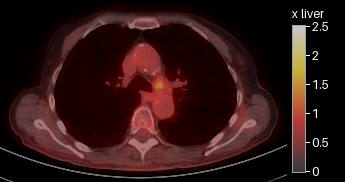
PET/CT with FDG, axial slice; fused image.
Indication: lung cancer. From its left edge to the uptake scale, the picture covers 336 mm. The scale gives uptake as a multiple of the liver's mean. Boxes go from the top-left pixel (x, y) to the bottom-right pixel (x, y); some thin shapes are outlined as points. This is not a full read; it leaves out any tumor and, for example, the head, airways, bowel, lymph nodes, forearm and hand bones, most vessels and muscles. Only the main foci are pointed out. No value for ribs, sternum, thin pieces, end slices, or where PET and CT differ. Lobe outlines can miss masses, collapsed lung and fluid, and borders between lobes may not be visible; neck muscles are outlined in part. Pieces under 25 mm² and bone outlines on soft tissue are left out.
The slice passes through the chest.
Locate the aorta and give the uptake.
At (136, 45) to (159, 72) and (153, 92) to (173, 118); mean uptake 0.7 times the liver's.
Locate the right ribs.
At (84, 22) to (101, 36) and (53, 65) to (61, 83) and (49, 95) to (54, 110) and (57, 121) to (65, 133) and (75, 142) to (90, 151).
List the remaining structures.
Left ribs: (188, 23) to (206, 38) and (228, 66) to (236, 81) and (237, 92) to (241, 105) and (229, 115) to (236, 126) and (209, 133) to (222, 146)
Left deep back muscles: (147, 147) to (171, 161); mean uptake 0.4 times the liver's
Left upper lobe: (144, 24) to (235, 127); mean uptake 0.2 times the liver's
Right scapula: outline (37, 119) (43, 121) (59, 141) (71, 146) (83, 156) (80, 156) (68, 147) (59, 143) (46, 129) (38, 128) (34, 123)
Vertebra: (131, 107) to (154, 133) and (129, 140) to (157, 157); mean uptake 0.7 times the liver's
Right lower lobe: (62, 92) to (139, 146); mean uptake 0.2 times the liver's
Left lower lobe: (159, 111) to (221, 145); mean uptake 0.2 times the liver's
Left scapula: (206, 119) to (255, 154)
Sternum: (130, 17) to (158, 29)
Right upper lobe: (54, 26) to (139, 118); mean uptake 0.2 times the liver's
Right deep back muscles: (117, 146) to (139, 161); mean uptake 0.4 times the liver's